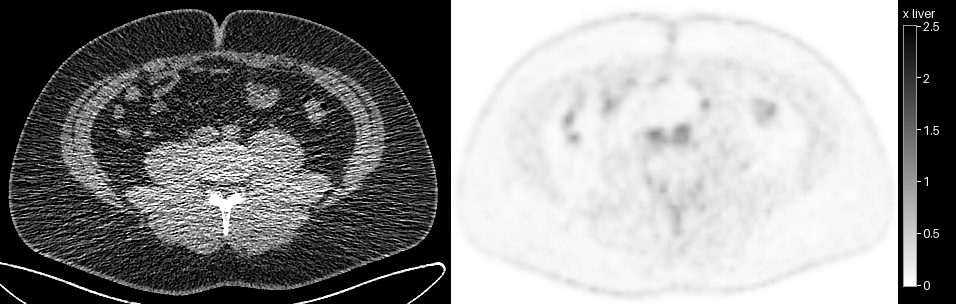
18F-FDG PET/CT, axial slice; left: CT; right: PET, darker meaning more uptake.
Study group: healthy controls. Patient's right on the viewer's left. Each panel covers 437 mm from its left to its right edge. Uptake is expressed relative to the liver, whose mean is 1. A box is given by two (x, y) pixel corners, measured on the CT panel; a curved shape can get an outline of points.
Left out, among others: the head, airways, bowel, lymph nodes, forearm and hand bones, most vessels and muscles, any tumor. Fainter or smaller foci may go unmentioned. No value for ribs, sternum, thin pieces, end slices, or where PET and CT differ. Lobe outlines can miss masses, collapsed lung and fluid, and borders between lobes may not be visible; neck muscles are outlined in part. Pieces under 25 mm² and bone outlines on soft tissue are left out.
Abdomen.
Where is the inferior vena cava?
At (194, 127)-(216, 139).
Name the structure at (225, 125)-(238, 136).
Aorta.
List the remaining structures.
Left psoas: (250, 129)-(300, 185); mean uptake 0.3 times the liver's
Right deep back muscles: (153, 203)-(220, 251); mean uptake 0.2 times the liver's
Left deep back muscles: (233, 198)-(300, 251); mean uptake 0.2 times the liver's
Vertebra: outline (213, 194) (225, 201) (233, 194) (238, 194) (241, 198) (241, 202) (235, 203) (229, 209) (226, 234) (221, 209) (209, 202)
Right psoas: (147, 141)-(198, 190); mean uptake 0.2 times the liver's